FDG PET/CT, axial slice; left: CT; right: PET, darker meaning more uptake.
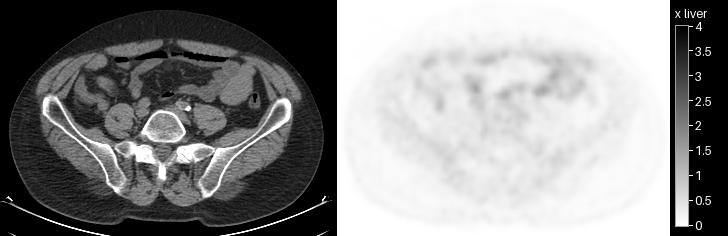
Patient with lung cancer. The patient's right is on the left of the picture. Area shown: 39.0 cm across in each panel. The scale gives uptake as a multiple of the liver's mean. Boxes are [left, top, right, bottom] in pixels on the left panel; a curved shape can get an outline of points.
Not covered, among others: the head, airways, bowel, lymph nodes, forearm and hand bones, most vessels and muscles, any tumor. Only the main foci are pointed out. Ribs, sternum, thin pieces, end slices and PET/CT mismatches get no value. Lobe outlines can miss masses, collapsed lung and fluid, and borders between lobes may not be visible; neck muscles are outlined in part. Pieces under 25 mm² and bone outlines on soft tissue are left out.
Pelvis.
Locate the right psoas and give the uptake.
At [105, 105, 133, 134]; mean uptake 0.3 times the liver's.
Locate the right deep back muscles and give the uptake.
At [126, 164, 156, 202]; mean uptake 0.3 times the liver's.
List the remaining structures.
Right iliac artery: [139, 97, 149, 106]
Right gluteus maximus: [92, 187, 103, 193]
Vertebra: [142, 111, 184, 142] and [139, 152, 153, 163] and [178, 158, 185, 162] and [158, 163, 164, 178]; mean uptake 0.6 times the liver's
Right iliac vein: [136, 107, 146, 117]
Left iliac vein: [167, 105, 187, 122]
Right iliacus: outline 75,122 85,128 98,130 106,139 102,141 89,137 79,130
Left deep back muscles: [167, 169, 196, 204]; mean uptake 0.4 times the liver's
Right ilium: outline 48,96 57,98 72,125 83,136 110,147 125,178 119,193 106,182 106,175 95,157 43,114 43,100; mean uptake 0.5 times the liver's
Right gluteus medius: outline 41,120 58,129 85,151 99,166 101,175 90,176 59,154 43,133; mean uptake 0.3 times the liver's
Left ilium: outline 281,99 288,100 290,104 289,118 236,155 224,170 218,187 204,197 199,180 216,150 238,145 251,137 263,125 274,104; mean uptake 0.4 times the liver's
Left psoas: [193, 105, 224, 132]; mean uptake 0.3 times the liver's
Sacrum: [177, 144, 214, 161] and [115, 141, 148, 156]; mean uptake 0.5 times the liver's
Left iliac artery: [176, 100, 189, 110]
Left gluteus maximus: [221, 184, 243, 196]
Left iliacus: outline 265,113 263,122 251,135 229,145 219,143 225,135 254,125; mean uptake 0.3 times the liver's
Left gluteus medius: [226, 125, 288, 181]; mean uptake 0.2 times the liver's